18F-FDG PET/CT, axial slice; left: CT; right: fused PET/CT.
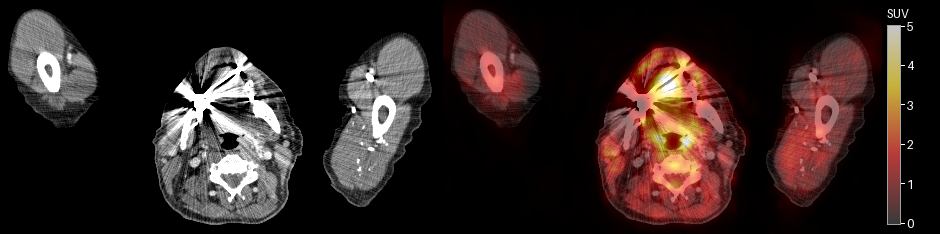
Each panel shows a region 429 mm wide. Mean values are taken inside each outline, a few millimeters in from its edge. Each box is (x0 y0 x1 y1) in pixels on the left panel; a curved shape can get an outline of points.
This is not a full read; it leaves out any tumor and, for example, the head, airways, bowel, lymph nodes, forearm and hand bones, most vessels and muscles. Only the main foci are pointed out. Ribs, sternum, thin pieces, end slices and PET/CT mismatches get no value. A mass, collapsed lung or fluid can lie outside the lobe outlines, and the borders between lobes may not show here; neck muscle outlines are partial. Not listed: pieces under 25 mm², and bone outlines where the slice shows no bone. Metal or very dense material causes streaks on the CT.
Level of the middle cervical spine.
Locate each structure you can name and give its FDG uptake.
| Structure | Location | Uptake |
|---|---|---|
| left humerus | (372 94 394 143) | SUVmean 1.1 |
| right humerus | (37 52 59 92) | SUVmean 1.7 |
| cervical vertebra | outline 228,155 257,164 251,169 256,173 256,179 243,185 230,200 231,193 209,179 211,172 208,169 | - |
An area of increased uptake lies at the level of the middle of the neck, over 4 cm in front of the spine, near the midline, covering (203 57 260 160); peak above SUV 5, the top of the scale. There is a focus of increased uptake at the level of the middle of the neck, right of the midline, in front of the spine (peak SUV 3.4 in this picture), at (197 117 210 126). There is a focus of increased uptake at the level of the middle of the neck, left of the midline, next to the spine (peak SUV 3.2 in this picture), at (243 164 255 173). A focus of increased uptake lies at the level of the middle of the neck, over 4 cm in front of the spine, at (195 61 208 73); peak SUV 3.1 in this picture. Focal uptake at the level of the middle of the neck, over 4 cm in front of the spine, at (251 71 257 85): peak SUV 3.1 in this picture. A focus of increased uptake lies at the level of the middle of the neck, over 4 cm in front of the spine, at (210 53 216 59); peak SUV 2.9 in this picture. At the edge of a vertebra, degenerative change or muscle can take up FDG; infection, inflammation or a tumor can look the same.